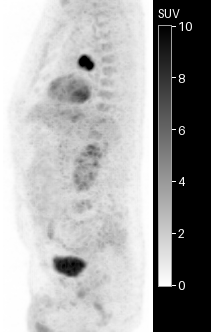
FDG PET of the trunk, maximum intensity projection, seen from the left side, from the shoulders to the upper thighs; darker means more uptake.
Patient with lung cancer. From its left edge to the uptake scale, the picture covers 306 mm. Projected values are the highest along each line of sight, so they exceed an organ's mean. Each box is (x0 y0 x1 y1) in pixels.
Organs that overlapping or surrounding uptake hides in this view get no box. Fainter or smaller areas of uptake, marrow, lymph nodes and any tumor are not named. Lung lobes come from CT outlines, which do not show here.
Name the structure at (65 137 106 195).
Kidney region, SUV up to 6.6 here.
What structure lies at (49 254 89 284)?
Bladder, peak above the display maximum of SUV 10.
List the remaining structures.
Heart: (40 64 99 110); SUV up to 7.6 here
Focal uptake at the level of the chest, at (75 53 95 72): peak above the display maximum of SUV 10.